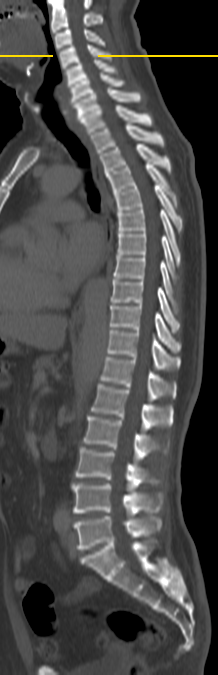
Sagittal CT along the spine; the yellow line, broken over the vertebra, marks the level of the next picture.
The slice is at C4.
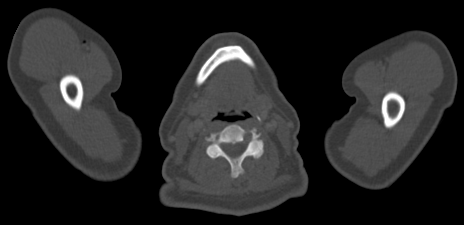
Axial CT, bone window.
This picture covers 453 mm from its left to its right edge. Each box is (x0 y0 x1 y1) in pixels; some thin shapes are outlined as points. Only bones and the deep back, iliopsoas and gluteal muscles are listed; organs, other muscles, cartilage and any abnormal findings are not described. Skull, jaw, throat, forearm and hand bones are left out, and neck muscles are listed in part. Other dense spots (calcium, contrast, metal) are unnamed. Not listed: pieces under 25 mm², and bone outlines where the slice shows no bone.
Labeled structures:
C4 vertebra: (206 125 262 177)
Left humerus: (381 89 405 129)
Right humerus: (59 72 83 111)